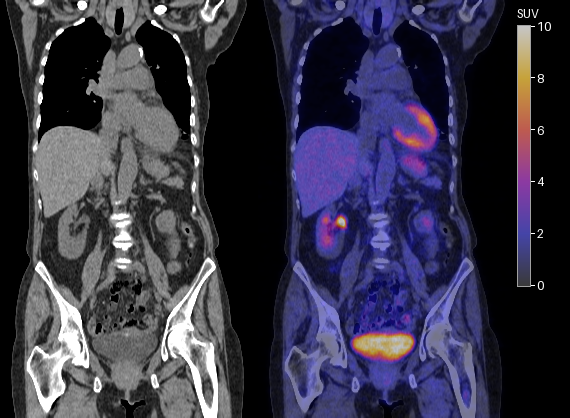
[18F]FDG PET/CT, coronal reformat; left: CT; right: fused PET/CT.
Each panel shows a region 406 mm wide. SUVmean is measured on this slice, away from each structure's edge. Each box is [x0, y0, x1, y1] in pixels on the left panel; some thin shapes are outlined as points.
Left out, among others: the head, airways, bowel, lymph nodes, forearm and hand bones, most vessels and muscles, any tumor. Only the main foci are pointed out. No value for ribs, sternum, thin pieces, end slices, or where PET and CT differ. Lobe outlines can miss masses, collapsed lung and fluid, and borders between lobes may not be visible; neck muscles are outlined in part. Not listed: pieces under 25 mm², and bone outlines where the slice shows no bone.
The plane lies in the middle of the trunk.
Left adrenal gland at [139, 174, 150, 185]. Urinary bladder, [92, 330, 156, 361], peak above SUV 10, the top of the scale. The left kidney is at [155, 210, 175, 231], SUVmean 2.4. Right kidney, [57, 202, 84, 258], SUVmean 2.7. Liver [36, 133, 102, 216] and [106, 163, 111, 173]: SUVmean 2.4. The right lower lobe is at [38, 86, 101, 140], SUVmean 0.4. Right middle lobe, [63, 84, 101, 110], SUVmean 0.5. The left upper lobe is at [136, 22, 189, 138], SUVmean 0.4. Right upper lobe [43, 19, 109, 87]: SUVmean 0.4. The pancreas is at [164, 178, 180, 186]. Spleen at [174, 161, 182, 170]. Stomach [143, 157, 168, 177]: SUVmean 3.1. Left thyroid lobe, [123, 0, 133, 27], SUVmean 2.0. Right thyroid lobe, [106, 4, 114, 25], SUVmean 1.6. The myocardium is at outline 148,105 160,105 172,114 178,129 178,138 170,149 155,149 136,138 134,129 138,129 147,141 155,144 166,144 173,138 173,129 167,114 163,111 151,110 147,108, SUVmean 4.9. Left atrium [111, 94, 144, 126]: SUVmean 1.6. The right atrium is at [103, 112, 121, 130], SUVmean 1.4. The left ventricle is at [136, 109, 172, 143], SUVmean 3.1. Aorta, [118, 144, 136, 200] and [118, 45, 139, 66], SUVmean 1.6. The left iliac artery is at [134, 261, 145, 275] and [153, 289, 160, 301]. Right iliac artery at [97, 276, 113, 290]. The left iliac vein is at [123, 266, 133, 273] and [155, 302, 161, 312]. Right common iliac vein: [106, 262, 114, 278]. Right iliac vein at [90, 294, 95, 308]. Inferior vena cava, outline 103,122 107,129 117,131 117,143 115,149 109,154 108,162 105,163 105,171 100,172 103,181 98,192 98,189 92,186 90,176 99,170 103,160 99,141 99,131, SUVmean 1.4. The pulmonary artery is at [111, 67, 150, 87], SUVmean 1.4. Left gluteus medius, [207, 272, 220, 333], SUVmean 1.1. Right gluteus medius, [24, 274, 48, 350], SUVmean 1.1. The left gluteus minimus is at [193, 287, 208, 336], SUVmean 1.1. Right gluteus minimus outline 48,292 51,292 58,302 60,311 58,335 52,342 44,346 38,346 48,335 53,318: SUVmean 1.4. Left iliopsoas, outline 145,242 163,266 166,280 168,281 169,296 181,285 190,281 197,272 194,284 182,296 182,299 171,308 165,305 164,298 156,290 148,273, SUVmean 1.6. Right iliopsoas, outline 99,236 102,261 98,278 91,293 84,298 81,305 71,305 59,293 57,285 66,287 75,296 81,297 84,264, SUVmean 1.3. Left ilium and acetabulum, outline 206,259 210,259 215,267 200,285 194,300 191,316 189,317 193,329 191,331 178,331 171,337 167,348 174,355 169,353 164,361 161,357 161,343 167,319 175,306 194,286 200,275 201,266, SUVmean 1.4. The left inferior pubic (ischiopubic) ramus and ischium are at [149, 373, 158, 387]. Right ilium and acetabulum outline 38,261 45,268 55,290 70,306 76,309 79,315 81,333 88,351 88,365 86,366 79,365 73,361 78,351 77,347 72,342 58,338 61,327 60,309 54,294 35,269: SUVmean 1.4. Right inferior pubic (ischiopubic) ramus and ischium: [94, 377, 100, 391]. The left clavicle is at [154, 6, 165, 14]. The right clavicle is at [78, 0, 85, 8]. The left femur is at [167, 328, 217, 417], SUVmean 1.1. Right femur, [26, 337, 80, 411], SUVmean 0.9. Left humerus [201, 0, 222, 21]: SUVmean 0.8. Right humerus: [31, 0, 44, 5]. Vertebrae (parts of three levels) at [111, 214, 125, 218] and [117, 221, 125, 226] and [115, 234, 126, 239] and [115, 244, 127, 246] and [120, 259, 128, 261]. The right ribs are at [73, 19, 84, 25] and [56, 28, 62, 35] and [45, 41, 50, 50] and [42, 56, 46, 65] and [40, 75, 44, 83] and [38, 94, 42, 104] and [36, 114, 39, 128] and [33, 142, 37, 151] and [34, 169, 37, 179] and [38, 199, 41, 207]. The left ribs are at [151, 21, 162, 29] and [173, 34, 179, 42] and [184, 56, 188, 65] and [187, 77, 191, 85] and [191, 96, 194, 106] and [190, 114, 194, 125] and [191, 133, 194, 143] and [194, 156, 197, 166] and [192, 182, 194, 190] and [193, 206, 194, 211].
Increased uptake in or close to the right kidney lies at [64, 216, 72, 230], [65, 234, 72, 245] and [74, 216, 88, 228]; brightest of these: peak above SUV 10, the top of the scale.